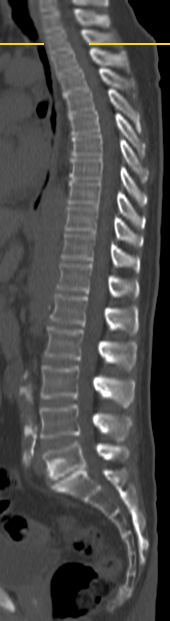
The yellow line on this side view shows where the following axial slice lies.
Level: T2.
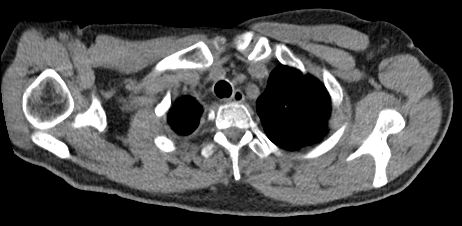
Transverse CT slice, soft-tissue window.
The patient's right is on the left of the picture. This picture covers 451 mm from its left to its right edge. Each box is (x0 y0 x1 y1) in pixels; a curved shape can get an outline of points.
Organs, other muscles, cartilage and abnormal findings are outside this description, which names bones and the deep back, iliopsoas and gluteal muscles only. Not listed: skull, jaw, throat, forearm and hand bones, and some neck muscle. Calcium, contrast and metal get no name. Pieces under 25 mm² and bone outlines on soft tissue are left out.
Anatomy:
T2 vertebra: (215 104 251 128) and outline 215,135 225,138 232,146 237,146 242,141 242,145 237,150 239,179 235,179 231,153 225,146 215,140
Part of T3: (249 139 267 157) and (241 132 251 142) and (203 146 211 154)
Left 1st rib: (277 46 303 72)
Left 2nd rib: (324 71 340 103)
Left 3rd rib: (306 127 344 156) and (253 125 279 152)
Right 1st rib: (156 95 170 115)
Right 2nd rib: (155 138 175 150) and (208 113 213 119)
Sternum: (237 32 254 50)
Left clavicle: (249 37 272 60)
Right clavicle: (155 42 212 70)
Right humerus: (23 69 73 130)
Left scapula: outline 387,109 397,111 404,124 386,139 390,151 385,168 386,181 375,186 374,160 369,155 349,158 374,128 380,112
Right scapula: (70 98 105 130) and (33 131 69 157)
Left deep back muscles: (240 152 273 180)
Right deep back muscles: (194 149 228 177)